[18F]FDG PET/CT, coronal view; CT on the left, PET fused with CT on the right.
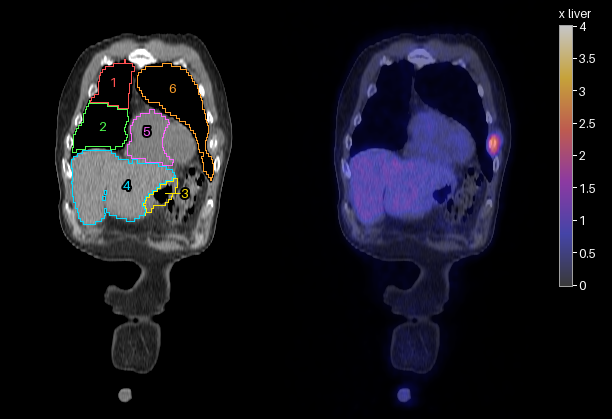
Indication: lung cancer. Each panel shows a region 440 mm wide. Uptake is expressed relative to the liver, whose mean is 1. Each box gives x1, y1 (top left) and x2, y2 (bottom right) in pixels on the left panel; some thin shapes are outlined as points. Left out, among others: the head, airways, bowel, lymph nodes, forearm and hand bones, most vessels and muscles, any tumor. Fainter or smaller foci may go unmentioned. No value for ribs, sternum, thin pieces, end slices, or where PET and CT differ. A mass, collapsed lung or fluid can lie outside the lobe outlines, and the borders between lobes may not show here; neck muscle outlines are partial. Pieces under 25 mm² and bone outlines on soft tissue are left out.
The plane lies in the front part of the trunk.
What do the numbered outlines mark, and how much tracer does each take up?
1: upper lobe of the right lung, about 0.2 x liver
2: middle lobe of the right lung, about 0.2 x liver
3: stomach with its contents, about 0.6 x liver
4: liver, here 0.9 times the whole liver's mean
5: right ventricle, about 0.7 x liver
6: upper lobe of the left lung, about 0.2 x liver
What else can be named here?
Heart muscle: x1=163 y1=125 x2=196 y2=162
Left ventricle: x1=170 y1=131 x2=191 y2=158; about 0.7 x liver
Sternum: x1=129 y1=50 x2=153 y2=65
Right ribs: x1=102 y1=59 x2=104 y2=65 and x1=88 y1=84 x2=96 y2=96 and x1=75 y1=116 x2=81 y2=124 and x1=67 y1=138 x2=72 y2=149 and x1=63 y1=159 x2=70 y2=177
Left ribs: x1=178 y1=59 x2=186 y2=68 and x1=199 y1=84 x2=203 y2=96 and x1=207 y1=113 x2=212 y2=124 and x1=210 y1=138 x2=215 y2=146 and x1=214 y1=159 x2=219 y2=171
There is a focus of increased uptake in the chest, left of the midline, next to the upper lobe of the left lung (up to 2.5 x liver), at x1=209 y1=134 x2=221 y2=152.